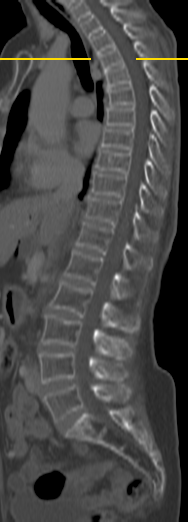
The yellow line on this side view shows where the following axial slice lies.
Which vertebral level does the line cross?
The line crosses the T4 vertebral body.
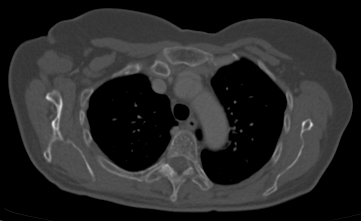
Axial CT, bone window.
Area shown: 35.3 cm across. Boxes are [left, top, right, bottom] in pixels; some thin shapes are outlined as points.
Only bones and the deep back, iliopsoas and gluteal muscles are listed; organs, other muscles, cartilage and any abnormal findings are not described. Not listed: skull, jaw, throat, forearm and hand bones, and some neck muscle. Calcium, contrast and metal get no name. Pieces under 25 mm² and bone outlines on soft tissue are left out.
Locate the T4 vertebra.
At [168, 130, 196, 161] and [160, 167, 185, 200].
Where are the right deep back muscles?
At [146, 179, 170, 195].
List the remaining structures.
Right scapula: outline 52,90 59,92 63,102 60,118 63,140 72,141 82,151 95,178 91,177 79,151 71,143 53,141 50,145 51,160 44,156 56,110 45,98
Part of T5: [183, 167, 208, 189] and [146, 171, 160, 181] and [165, 164, 173, 170]
Right 5th rib: outline 100,158 131,173 145,171 161,160 162,162 158,169 144,179 137,180 111,172 101,166 98,161
Left 4th rib: [285, 114, 290, 132]
Right 2nd rib: [81, 88, 93, 103]
Right 4th rib: [83, 130, 91, 144]
Left 3rd rib: [286, 91, 291, 109]
Left 2nd rib: [258, 61, 274, 80]
Left deep back muscles: [180, 182, 205, 200]
Left 5th rib: [194, 160, 210, 185] and [272, 144, 281, 163]
Sternum: [163, 48, 208, 66]
Left scapula: outline 306,119 312,122 312,126 302,134 303,146 298,159 278,177 276,188 265,193 273,185 278,174 297,156 301,147 301,123
Right 3rd rib: [80, 111, 83, 124]
Right 1st rib: [112, 64, 139, 77]
Right clavicle: [151, 59, 169, 75]